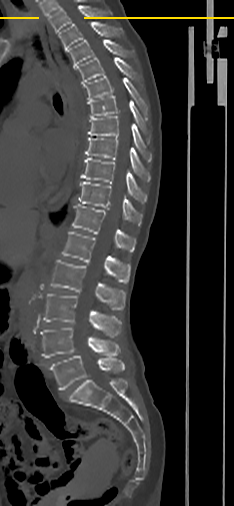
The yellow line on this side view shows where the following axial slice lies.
Level: T2.
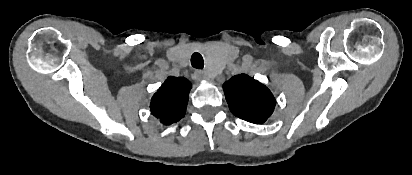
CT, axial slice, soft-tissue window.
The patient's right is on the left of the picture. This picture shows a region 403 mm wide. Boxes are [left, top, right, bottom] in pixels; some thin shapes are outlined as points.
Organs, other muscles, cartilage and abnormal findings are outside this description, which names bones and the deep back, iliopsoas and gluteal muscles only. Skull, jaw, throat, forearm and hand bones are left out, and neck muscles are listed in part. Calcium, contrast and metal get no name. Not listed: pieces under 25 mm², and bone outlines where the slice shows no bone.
T2: [192, 84, 222, 108] and [192, 120, 213, 136]. Part of T3 at [215, 112, 239, 134] and [180, 124, 190, 136] and [192, 114, 200, 120]. Left rib 1 at [254, 73, 267, 81]. The left rib 2 is at [277, 93, 286, 108]. The left rib 3 is at [236, 121, 283, 134]. Right rib 1 at [147, 82, 160, 92]. Right rib 2: [139, 109, 149, 120]. Right rib 3: [160, 127, 175, 135]. Left clavicle: [269, 35, 290, 45]. Right clavicle: [126, 34, 147, 43]. Left humerus: [343, 17, 383, 63]. Right humerus at [26, 26, 70, 73]. Left scapula: outline 327,28 334,29 330,50 345,52 359,64 359,68 343,74 348,86 326,112 328,120 325,125 315,128 306,122 289,137 295,118 306,110 308,102 326,80 326,72 320,65 320,44. Right scapula: outline 68,58 81,72 82,90 88,99 109,118 122,124 130,132 131,139 105,133 96,118 69,93 68,83 64,79 52,79 52,72. Left paraspinal muscles at [214, 127, 236, 148]. The right paraspinal muscles are at [182, 125, 206, 149].